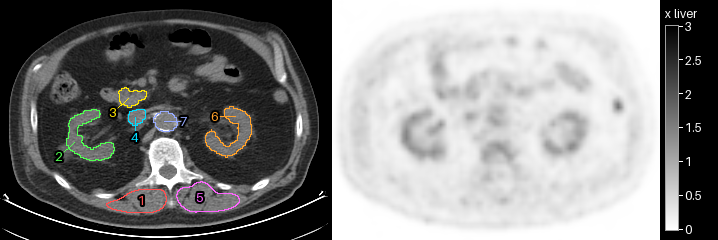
FDG PET/CT, transverse slice; left: CT; right: PET, darker meaning more uptake.
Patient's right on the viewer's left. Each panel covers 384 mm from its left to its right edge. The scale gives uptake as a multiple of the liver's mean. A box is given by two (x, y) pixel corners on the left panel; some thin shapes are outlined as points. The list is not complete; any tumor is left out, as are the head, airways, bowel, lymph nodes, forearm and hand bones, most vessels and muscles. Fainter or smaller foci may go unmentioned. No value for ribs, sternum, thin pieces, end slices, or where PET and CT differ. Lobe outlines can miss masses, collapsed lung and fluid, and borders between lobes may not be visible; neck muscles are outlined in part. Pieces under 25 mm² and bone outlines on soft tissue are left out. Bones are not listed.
Abdominal level.
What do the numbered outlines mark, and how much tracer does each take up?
1: right deep back muscles, mean uptake 0.4 times the liver's
2: right kidney, mean uptake 1.1 times the liver's
3: pancreas, mean uptake 0.7 times the liver's
4: inferior vena cava, mean uptake 0.9 times the liver's
5: left deep back muscles, mean uptake 0.3 times the liver's
6: left kidney, mean uptake 1.0 times the liver's
7: aorta, mean uptake 0.9 times the liver's
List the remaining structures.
Right psoas: (144, 166)-(147, 171)